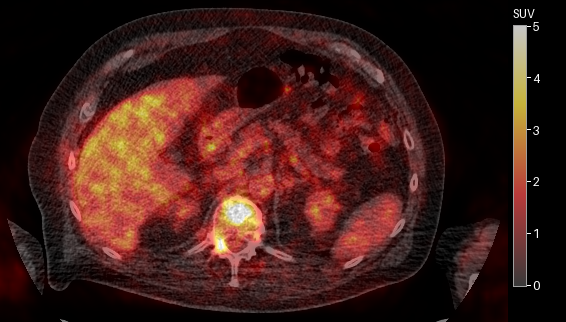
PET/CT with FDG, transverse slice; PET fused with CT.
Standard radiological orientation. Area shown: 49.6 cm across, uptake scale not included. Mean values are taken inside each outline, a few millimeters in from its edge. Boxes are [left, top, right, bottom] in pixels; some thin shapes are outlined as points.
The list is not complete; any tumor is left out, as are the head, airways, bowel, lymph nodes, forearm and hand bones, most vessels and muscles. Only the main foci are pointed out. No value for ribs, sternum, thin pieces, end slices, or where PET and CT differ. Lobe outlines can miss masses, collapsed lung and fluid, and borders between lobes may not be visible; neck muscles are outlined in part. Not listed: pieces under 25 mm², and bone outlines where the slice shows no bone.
Abdomen.
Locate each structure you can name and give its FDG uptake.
On this slice:
Left adrenal: [282, 177, 305, 190]
Right adrenal: [202, 175, 215, 182]
Gallbladder: [167, 152, 174, 156]
Left kidney: [304, 191, 340, 231]; mean SUV 2.0, below the liver
Right kidney: [164, 197, 200, 222]; mean SUV 2.0, below the liver
Liver: [76, 75, 223, 250]; mean SUV 2.4
Pancreas: outline 258,120 265,121 266,125 275,120 288,125 298,132 301,142 306,143 313,154 345,173 338,179 316,176 301,159 293,156 274,130 271,131 272,137 263,133 249,137 241,147 230,150 229,145 239,131; mean SUV 1.2, below the liver
Spleen: [332, 194, 402, 257]; mean SUV 1.5, below the liver
Stomach with its contents: [210, 68, 286, 134]; mean SUV 0.7, well below the liver
Aorta: [249, 172, 274, 196]; mean SUV 1.9, below the liver
IVC: [213, 165, 240, 179]; mean SUV 1.9, below the liver
Portal or splenic vein: [229, 137, 271, 159] and [292, 157, 305, 171]
Left paraspinal muscles: [242, 262, 325, 297]; mean SUV 0.6
Right paraspinal muscles: [165, 257, 225, 285]; mean SUV 0.6
Vertebra: [211, 196, 264, 287]; mean SUV 2.3 outside the foci
Right ribs: [79, 97, 93, 120] and [69, 152, 74, 168] and [70, 200, 80, 217] and [186, 238, 210, 254] and [102, 248, 118, 257]
Left ribs: [404, 129, 412, 148] and [410, 174, 417, 190] and [392, 218, 405, 236] and [265, 246, 294, 261] and [346, 255, 363, 267]
Focal uptake in the spine, at [225, 203, 251, 223]: peak above the display maximum of SUV 5. There is a focus of increased uptake in the spine (peak above the display maximum of SUV 5), at [218, 237, 224, 250].